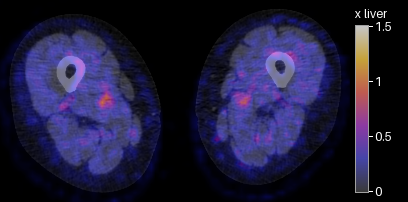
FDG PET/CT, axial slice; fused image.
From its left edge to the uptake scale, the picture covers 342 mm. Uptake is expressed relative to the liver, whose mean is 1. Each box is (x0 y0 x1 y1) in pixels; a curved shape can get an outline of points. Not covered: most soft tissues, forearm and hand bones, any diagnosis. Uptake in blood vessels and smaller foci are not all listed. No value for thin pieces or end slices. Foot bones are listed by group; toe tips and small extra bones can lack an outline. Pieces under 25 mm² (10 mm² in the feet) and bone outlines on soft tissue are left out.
Thigh level.
Anatomy and uptake:
- Left femur: (266 51 294 87); about 0.1 x liver
- Right femur: (57 55 84 92); about 0.2 x liver